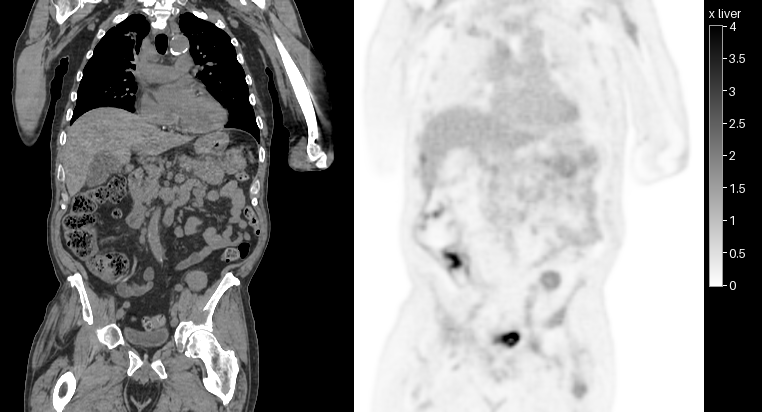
FDG PET/CT, coronal reformat; CT on the left, PET in inverted gray scale on the right.
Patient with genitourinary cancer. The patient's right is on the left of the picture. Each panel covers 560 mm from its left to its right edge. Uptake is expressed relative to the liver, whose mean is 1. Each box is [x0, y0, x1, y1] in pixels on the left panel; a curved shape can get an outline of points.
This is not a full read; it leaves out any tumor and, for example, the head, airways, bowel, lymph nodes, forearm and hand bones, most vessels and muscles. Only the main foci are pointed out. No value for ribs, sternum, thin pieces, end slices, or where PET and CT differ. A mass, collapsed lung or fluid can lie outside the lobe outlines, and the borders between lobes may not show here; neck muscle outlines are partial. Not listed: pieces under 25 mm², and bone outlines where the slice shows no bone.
The plane lies in the middle of the trunk.
Urinary bladder, [124, 327, 168, 345], peak above 4 times the liver's mean, the top of the scale. Gallbladder, [86, 152, 120, 187], mean uptake 0.4 times the liver's. Liver [63, 108, 191, 197]: here 1.0 times the whole liver's mean. Left lower lobe at [254, 136, 259, 141]. Right lower lobe: outline 77,103 94,103 100,106 106,106 95,107 94,109 83,112 71,124 73,110. Right middle lobe, [77, 79, 136, 112], mean uptake 0.4 times the liver's. The left upper lobe is at [178, 15, 259, 135], mean uptake 0.3 times the liver's. Right upper lobe, [82, 16, 148, 81], mean uptake 0.4 times the liver's. The pancreas is at [137, 174, 158, 204] and [178, 157, 198, 172], mean uptake 0.8 times the liver's. Stomach [195, 132, 229, 157]: mean uptake 0.8 times the liver's. The myocardium is at outline 198,94 211,95 222,104 226,111 224,127 213,132 203,132 202,134 201,132 190,132 180,127 175,118 176,113 193,128 212,128 219,121 221,116 219,110 208,100 196,97, mean uptake 0.8 times the liver's. Left atrium, [157, 82, 194, 109], mean uptake 0.9 times the liver's. Right atrium, [139, 94, 171, 124], mean uptake 0.9 times the liver's. The left ventricle is at [177, 97, 220, 127], mean uptake 1.0 times the liver's. The right ventricle is at [164, 117, 177, 128]. Aorta [147, 207, 162, 261] and [170, 37, 188, 53]: mean uptake 0.8 times the liver's. The left iliac artery is at [171, 302, 177, 317] and [175, 283, 183, 291]. The right iliac artery is at [122, 302, 128, 307]. Left external iliac vein at [171, 317, 177, 326]. Right iliac vein: [116, 309, 124, 319]. Portal and splenic vein at [143, 164, 162, 176] and [133, 148, 138, 151] and [176, 176, 178, 179]. Pulmonary artery [148, 56, 189, 81]: mean uptake 0.9 times the liver's. The left gluteus medius is at [224, 290, 243, 341], mean uptake 0.2 times the liver's. Left gluteus minimus, [214, 293, 228, 342], mean uptake 0.2 times the liver's. Right gluteus minimus, [70, 292, 78, 314], mean uptake 0.2 times the liver's. Left iliopsoas [178, 277, 222, 319]: mean uptake 0.3 times the liver's. Right iliopsoas, [86, 287, 113, 327] and [76, 342, 89, 370], mean uptake 0.4 times the liver's. Left ilium and acetabulum, outline 226,273 231,273 238,280 238,283 226,288 218,298 212,312 212,329 208,332 200,330 195,332 191,338 186,339 183,349 188,354 185,355 175,345 174,336 178,325 179,323 188,323 195,320 202,313 209,299 219,288 219,284 225,278, mean uptake 0.8 times the liver's. Left pubic bone, [150, 359, 165, 379], mean uptake 0.6 times the liver's. Right hip bone around the acetabulum, [98, 324, 126, 348], mean uptake 0.7 times the liver's. Right ilium outline 76,273 81,277 87,296 91,323 87,322 83,317 83,305 80,301 79,290 68,281 68,277: mean uptake 0.5 times the liver's. Right pubic bone, [128, 349, 142, 374], mean uptake 0.7 times the liver's. Left femur, [187, 330, 238, 404], mean uptake 0.5 times the liver's. Right femur [53, 371, 75, 411]: mean uptake 0.3 times the liver's. Left humerus outline 275,37 287,51 311,98 317,126 317,137 314,141 321,151 315,160 310,159 307,154 308,126 306,117 283,64 and [250, 0, 264, 8]: mean uptake 0.2 times the liver's. The right humerus is at [52, 0, 79, 24], mean uptake 0.5 times the liver's. The left scapula is at [240, 0, 246, 3]. The right scapula is at [80, 0, 100, 8]. The vertebrae (parts of two levels) are at [137, 0, 174, 9] and [177, 0, 185, 5] and [155, 12, 169, 24], mean uptake 0.6 times the liver's. The right ribs are at [144, 10, 151, 15] and [113, 15, 126, 22] and [97, 29, 104, 39] and [87, 51, 92, 58] and [77, 72, 81, 80] and [71, 92, 76, 100] and [67, 110, 72, 119] and [61, 132, 66, 144] and [58, 166, 64, 179] and [61, 205, 64, 207]. Left ribs at [173, 7, 177, 14] and [195, 12, 206, 18] and [216, 21, 224, 28] and [231, 38, 236, 46] and [236, 54, 242, 62] and [246, 76, 251, 84] and [249, 94, 254, 105] and [256, 117, 262, 128] and [260, 148, 264, 162] and [252, 180, 258, 193] and [252, 198, 256, 204].
Increased uptake in or close to the urinary bladder lies at [141, 331, 165, 346]; peak above 4 times the liver's mean, the top of the scale.
There is increased uptake outside the named organs at [90, 252, 107, 267] (peak above 4 times the liver's mean, the top of the scale).